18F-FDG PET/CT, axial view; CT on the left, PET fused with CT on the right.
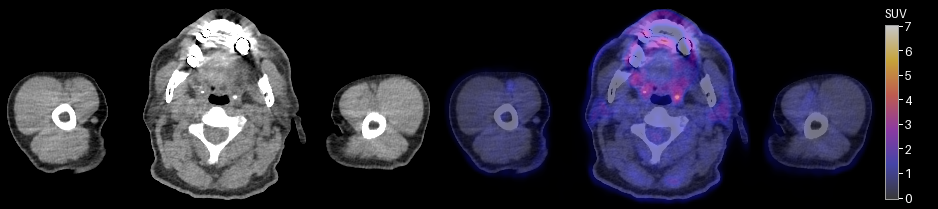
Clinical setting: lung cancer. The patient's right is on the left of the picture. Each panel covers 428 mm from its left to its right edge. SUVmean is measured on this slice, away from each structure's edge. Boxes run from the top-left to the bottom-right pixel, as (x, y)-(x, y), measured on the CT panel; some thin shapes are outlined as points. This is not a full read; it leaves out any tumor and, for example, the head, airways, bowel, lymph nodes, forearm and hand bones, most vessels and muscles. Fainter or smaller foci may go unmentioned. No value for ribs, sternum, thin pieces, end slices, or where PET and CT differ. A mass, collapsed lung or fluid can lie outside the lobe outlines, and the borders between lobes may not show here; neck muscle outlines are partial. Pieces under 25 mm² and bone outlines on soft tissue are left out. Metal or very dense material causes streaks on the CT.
Level of the upper cervical spine.
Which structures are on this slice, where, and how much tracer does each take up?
Left humerus, (362, 112)-(385, 138), SUVmean 0.3. Right humerus (52, 103)-(75, 129): SUVmean 0.6. Cervical vertebra outline (214, 108) (221, 109) (231, 118) (241, 116) (245, 122) (232, 136) (226, 125) (202, 123) (203, 138) (214, 146) (222, 145) (212, 162) (207, 146) (190, 129) (202, 123) (203, 117): SUVmean 1.0.
A focus of increased uptake lies at the level of the upper neck, left of the midline, in front of the spine, at (230, 84)-(239, 101); peak SUV 3.7 in this picture. A focus of increased uptake lies at the level of the upper neck, over 4 cm in front of the spine, near the midline, at (210, 38)-(229, 46); peak SUV 3.4 in this picture. There is a focus of increased uptake at the level of the upper neck, right of the midline, in front of the spine (peak SUV 3.1 in this picture), at (190, 73)-(197, 83). There is a focus of increased uptake at the level of the upper neck, right of the midline, in front of the spine (peak SUV 3.1 in this picture), at (200, 84)-(210, 95). A focus of increased uptake lies at the level of the upper neck, over 4 cm in front of the spine, near the midline, at (210, 12)-(225, 17); peak SUV 2.7 in this picture.